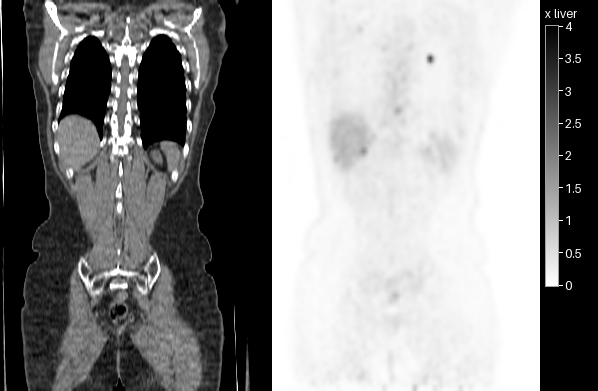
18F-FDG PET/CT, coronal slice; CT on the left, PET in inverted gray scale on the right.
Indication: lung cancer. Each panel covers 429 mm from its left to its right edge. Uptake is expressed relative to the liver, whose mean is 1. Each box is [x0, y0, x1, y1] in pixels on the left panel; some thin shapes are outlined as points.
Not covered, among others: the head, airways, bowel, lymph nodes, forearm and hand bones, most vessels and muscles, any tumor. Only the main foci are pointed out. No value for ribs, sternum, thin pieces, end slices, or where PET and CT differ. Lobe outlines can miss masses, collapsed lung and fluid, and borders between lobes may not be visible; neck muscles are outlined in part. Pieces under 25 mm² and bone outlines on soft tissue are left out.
The plane lies in the back part of the trunk.
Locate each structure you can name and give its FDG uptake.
Left kidney: [153, 150, 160, 159]. Liver, [59, 116, 99, 168], here 1.0 times the whole liver's mean. Lower lobe of the left lung, [138, 47, 186, 146], about 0.2 x liver. Lower lobe of the right lung [61, 53, 110, 140]: about 0.3 x liver. The upper lobe of the left lung is at [150, 34, 181, 65]. Upper lobe of the right lung: [73, 38, 104, 58]. Spleen, [160, 141, 179, 168], about 0.7 x liver. Left paraspinal muscles [122, 150, 159, 268] and [130, 16, 145, 43]: about 0.3 x liver. Right paraspinal muscles [76, 153, 117, 271] and [107, 16, 123, 43]: about 0.3 x liver. The left gluteus maximus is at [133, 269, 199, 390], about 0.2 x liver. Right gluteus maximus, [54, 272, 104, 390], about 0.2 x liver. Left iliac bone [145, 253, 159, 287]: about 0.3 x liver. Right iliac bone [78, 256, 90, 284]: about 0.2 x liver. Sacrum, [91, 263, 146, 293], about 0.5 x liver. Left scapula: outline 196,9 200,9 200,15 190,28 189,33 194,38 197,50 199,69 197,87 195,83 197,59 193,41 188,37 186,30 180,30 179,27 169,27 169,25 179,25 180,28 186,28 193,21. Right scapula: outline 45,3 53,3 59,24 69,31 62,40 58,41 54,66 54,74 57,75 56,83 53,83 53,56 56,49 56,41 59,40 61,31 54,24 and [75, 28, 81, 30] and [78, 34, 81, 37]. Vertebrae (parts of 13 levels): [127, 16, 129, 21] and [125, 28, 127, 37] and [122, 38, 130, 46] and [110, 44, 141, 58] and [116, 56, 121, 65] and [129, 56, 134, 65] and [117, 75, 119, 83] and [130, 75, 132, 83] and [116, 88, 119, 96] and [127, 88, 130, 96] and [113, 100, 116, 112] and [127, 103, 129, 112] and [110, 116, 117, 134] and [124, 116, 132, 134] and [108, 135, 134, 155] and [110, 156, 112, 162] and [128, 156, 131, 159] and [119, 163, 122, 174] and [116, 181, 121, 196] and [117, 203, 121, 212]. The right ribs are at [93, 31, 102, 37] and [71, 34, 85, 46] and [103, 44, 109, 49] and [65, 53, 72, 62] and [110, 56, 114, 62] and [62, 69, 68, 77] and [112, 72, 115, 77] and [111, 84, 114, 93] and [59, 88, 63, 96] and [108, 100, 112, 105] and [56, 103, 61, 115] and [105, 116, 109, 121] and [53, 122, 56, 130] and [101, 138, 105, 146] and [54, 144, 58, 152] and [67, 169, 71, 177]. Left ribs at outline 155,28 161,28 162,31 173,31 173,33 176,34 178,40 176,40 175,37 168,37 167,33 150,33 150,31 154,31 and [143, 41, 148, 49] and [177, 47, 185, 55] and [136, 53, 140, 62] and [182, 63, 188, 71] and [133, 69, 137, 77] and [186, 81, 190, 90] and [132, 84, 136, 93] and [187, 100, 190, 112] and [132, 100, 136, 108] and [134, 119, 138, 124] and [187, 122, 191, 130] and [137, 138, 140, 146] and [184, 144, 188, 155] and [172, 169, 177, 180].
Focal uptake in the left lung field, in or next to the lower lobe of the left lung, at [155, 56, 160, 62]: up to 2.8 x liver.